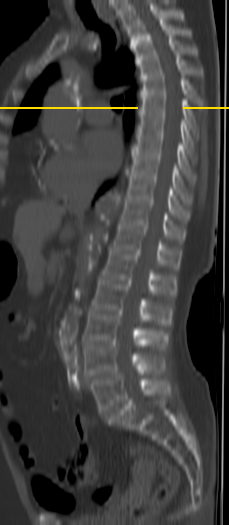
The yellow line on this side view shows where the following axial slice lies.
Level: T6.
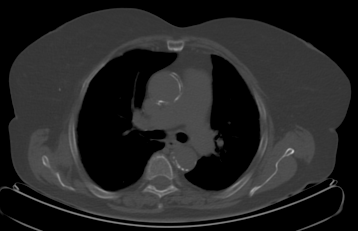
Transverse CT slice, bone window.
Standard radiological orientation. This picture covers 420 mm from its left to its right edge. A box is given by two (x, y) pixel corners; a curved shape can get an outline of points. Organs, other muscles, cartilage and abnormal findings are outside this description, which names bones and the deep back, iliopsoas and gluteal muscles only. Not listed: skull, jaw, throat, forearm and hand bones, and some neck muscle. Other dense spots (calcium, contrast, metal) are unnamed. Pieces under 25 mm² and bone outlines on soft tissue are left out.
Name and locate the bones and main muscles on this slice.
| Structure | Location |
|---|---|
| T6 vertebra | (147, 156)-(172, 179) and (144, 186)-(178, 196) |
| left 4th rib | (256, 94)-(265, 118) |
| left 5th rib | (258, 136)-(266, 155) |
| left 6th rib | (217, 176)-(249, 198) |
| right 4th rib | (81, 63)-(103, 95) |
| right 5th rib | (69, 124)-(77, 161) |
| right 6th rib | (89, 185)-(116, 198) |
| sternum | (167, 40)-(184, 51) |
| left scapula | (250, 148)-(293, 194) |
| right scapula | (42, 156)-(73, 189) |
| left deep back muscles | (165, 194)-(195, 206) |
| right deep back muscles | (127, 194)-(156, 207) |